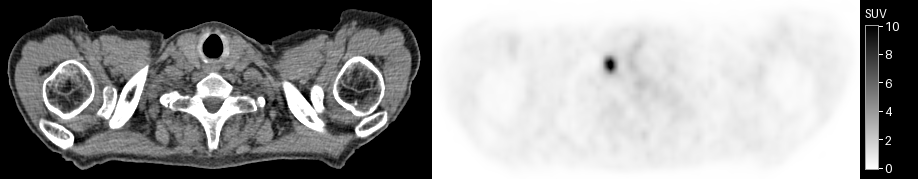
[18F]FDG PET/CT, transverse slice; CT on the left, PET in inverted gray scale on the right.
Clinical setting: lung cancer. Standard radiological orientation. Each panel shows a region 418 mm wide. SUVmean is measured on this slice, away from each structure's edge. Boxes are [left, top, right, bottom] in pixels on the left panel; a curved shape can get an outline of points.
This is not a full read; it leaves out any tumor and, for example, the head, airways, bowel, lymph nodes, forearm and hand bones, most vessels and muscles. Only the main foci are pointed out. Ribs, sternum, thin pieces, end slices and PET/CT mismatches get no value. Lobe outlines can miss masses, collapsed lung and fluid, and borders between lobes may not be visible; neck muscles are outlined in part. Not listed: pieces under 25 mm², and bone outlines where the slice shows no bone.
Level of the thoracic inlet.
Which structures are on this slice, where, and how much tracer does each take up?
Anatomy and uptake:
- Left thyroid lobe: [225, 50, 238, 69]
- Right thyroid lobe: [185, 45, 199, 68]
- Left deep back muscles: [220, 119, 249, 149]; SUVmean about 0.9
- Right deep back muscles: [174, 118, 203, 149]; SUVmean about 1.0
- Left clavicle: [281, 80, 324, 130]; SUVmean about 0.8
- Right clavicle: outline 146,65 146,78 134,109 121,125 110,127 126,84; SUVmean about 0.7
- Left humerus: [333, 56, 384, 117]; SUVmean about 0.3
- Right humerus: [43, 60, 94, 119]; SUVmean about 0.3
- Left scapula: [356, 112, 386, 137] and [310, 86, 326, 119]; SUVmean about 0.3
- Right scapula: [41, 121, 73, 149] and [86, 89, 116, 125]; SUVmean about 0.4
- Vertebrae (parts of two levels): [196, 73, 232, 95] and outline 197,93 201,95 199,98 204,109 211,115 219,111 225,99 236,96 253,99 255,111 228,115 219,127 216,148 208,151 204,124 190,112 174,111 170,107 170,102 177,96 195,96; SUVmean about 1.5
- Right rib: [159, 92, 179, 105]
- Left rib: [255, 97, 264, 106]
A focus of increased uptake lies in the lower neck, right of the midline, next to the right thyroid lobe, at [171, 55, 185, 74]; peak over SUV 10, where the scale ends.